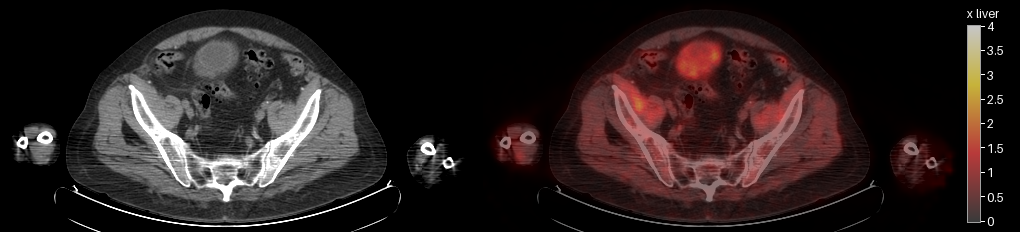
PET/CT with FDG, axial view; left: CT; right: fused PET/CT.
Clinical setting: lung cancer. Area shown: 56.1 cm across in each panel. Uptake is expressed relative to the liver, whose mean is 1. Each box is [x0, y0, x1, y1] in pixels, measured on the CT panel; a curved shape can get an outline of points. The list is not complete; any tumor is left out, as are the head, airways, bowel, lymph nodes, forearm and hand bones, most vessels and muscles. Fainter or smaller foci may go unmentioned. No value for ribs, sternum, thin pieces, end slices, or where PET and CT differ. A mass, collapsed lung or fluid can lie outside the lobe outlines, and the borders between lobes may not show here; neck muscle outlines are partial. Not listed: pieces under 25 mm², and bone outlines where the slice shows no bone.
Pelvic level.
The urinary bladder is at [195, 43, 235, 75], peak uptake 2.0 times the liver's mean. Left iliac artery: [261, 100, 268, 108]. The right iliac artery is at [182, 100, 188, 107]. The left iliac vein is at [255, 109, 264, 120]. The right iliac vein is at [186, 107, 193, 117]. The left deep back muscles are at [234, 188, 253, 200]. The right deep back muscles are at [197, 188, 221, 201], mean uptake 0.4 times the liver's. Left gluteus maximus, outline 329,161 341,163 333,171 303,185 266,195 291,174, mean uptake 0.5 times the liver's. The right gluteus maximus is at outline 103,157 130,160 152,167 181,185 191,196 182,197 159,191 111,169 103,162, mean uptake 0.6 times the liver's. Left gluteus medius, [288, 97, 354, 168], mean uptake 0.6 times the liver's. Right gluteus medius outline 112,91 116,95 122,128 138,145 158,157 159,163 132,156 109,155 98,147 101,102: mean uptake 0.6 times the liver's. The left gluteus minimus is at outline 327,93 337,96 328,120 319,133 302,143 318,118 321,99, mean uptake 0.4 times the liver's. Right gluteus minimus, outline 120,88 127,94 131,111 150,137 152,147 147,146 127,124 117,92, mean uptake 0.5 times the liver's. The left iliopsoas is at [265, 80, 318, 135], mean uptake 0.9 times the liver's. The right iliopsoas is at [130, 78, 181, 128], mean uptake 1.3 times the liver's. The left ilium is at outline 317,90 320,91 318,112 311,129 291,152 273,180 260,186 260,176 270,142 293,127, mean uptake 0.6 times the liver's. Right ilium outline 129,86 142,96 151,113 164,128 178,138 179,150 190,176 188,186 175,178 154,140 139,123 133,110: mean uptake 0.8 times the liver's. The sacrum is at outline 179,140 194,155 208,161 224,157 239,160 254,154 266,144 268,150 256,181 252,185 236,184 228,199 224,200 223,192 219,188 197,187 192,181 193,173 183,157, mean uptake 0.5 times the liver's.